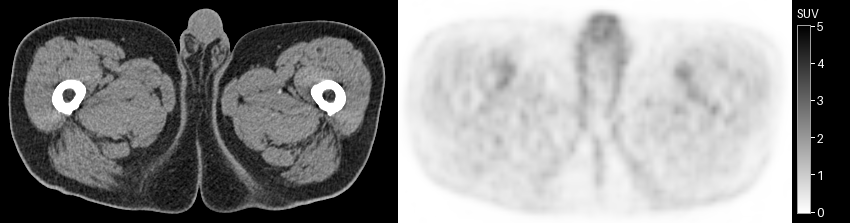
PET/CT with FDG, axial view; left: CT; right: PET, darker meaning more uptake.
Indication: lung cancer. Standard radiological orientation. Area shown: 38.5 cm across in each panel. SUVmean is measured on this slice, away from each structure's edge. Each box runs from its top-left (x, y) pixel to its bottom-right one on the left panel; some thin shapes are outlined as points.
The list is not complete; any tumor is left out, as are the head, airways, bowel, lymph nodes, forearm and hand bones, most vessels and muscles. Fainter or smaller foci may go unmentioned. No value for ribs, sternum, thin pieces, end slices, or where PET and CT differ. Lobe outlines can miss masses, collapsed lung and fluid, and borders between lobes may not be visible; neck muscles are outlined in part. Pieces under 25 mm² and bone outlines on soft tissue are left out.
Level of the upper thighs, below the pelvic bones.
[{"structure": "left gluteus maximus", "location": "(295, 138) to (334, 178)", "uptake": "mean SUV 0.7"}, {"structure": "right gluteus maximus", "location": "(56, 132) to (115, 181)", "uptake": "mean SUV 0.8"}, {"structure": "left femur", "location": "(311, 79) to (345, 114)", "uptake": "mean SUV 0.8"}, {"structure": "right femur", "location": "(52, 79) to (85, 114)", "uptake": "mean SUV 0.8"}]